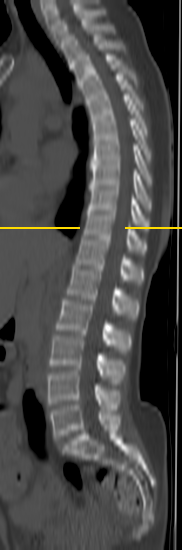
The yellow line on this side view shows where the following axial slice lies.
The line runs through the body of T11.
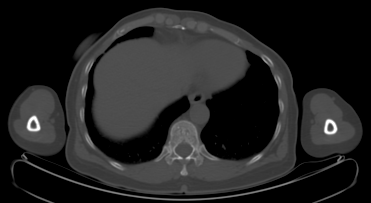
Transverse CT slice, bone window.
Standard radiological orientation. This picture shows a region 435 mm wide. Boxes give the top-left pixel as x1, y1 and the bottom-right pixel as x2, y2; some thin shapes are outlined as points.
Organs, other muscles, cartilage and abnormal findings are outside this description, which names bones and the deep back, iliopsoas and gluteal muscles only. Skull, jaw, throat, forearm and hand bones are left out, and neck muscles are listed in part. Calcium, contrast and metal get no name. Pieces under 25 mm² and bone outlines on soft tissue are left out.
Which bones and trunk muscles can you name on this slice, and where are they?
Part of T10 at x1=181 y1=165 x2=186 y2=175. The T11 vertebra is at x1=165 y1=120 x2=202 y2=165. Left 5th rib: x1=236 y1=39 x2=241 y2=44. Left 6th rib: x1=262 y1=56 x2=273 y2=67. The left 7th rib is at x1=275 y1=76 x2=280 y2=88. The left 8th rib is at x1=279 y1=100 x2=283 y2=112. Left 9th rib: x1=275 y1=123 x2=280 y2=136. The left 10th rib is at x1=248 y1=154 x2=261 y2=163. The left 11th rib is at x1=199 y1=146 x2=216 y2=159. The right 5th rib is at x1=114 y1=31 x2=119 y2=37. Right 6th rib at x1=85 y1=60 x2=92 y2=74. The right 7th rib is at x1=82 y1=85 x2=86 y2=97. The right 8th rib is at x1=80 y1=108 x2=83 y2=122. Right 9th rib at x1=85 y1=134 x2=94 y2=149. Right 10th rib at x1=110 y1=162 x2=124 y2=170. Right 11th rib: x1=155 y1=147 x2=168 y2=161. Left humerus at x1=324 y1=118 x2=337 y2=135. The right humerus is at x1=27 y1=115 x2=40 y2=132. The left deep back muscles are at x1=188 y1=162 x2=233 y2=179. Right deep back muscles: x1=136 y1=163 x2=179 y2=180.